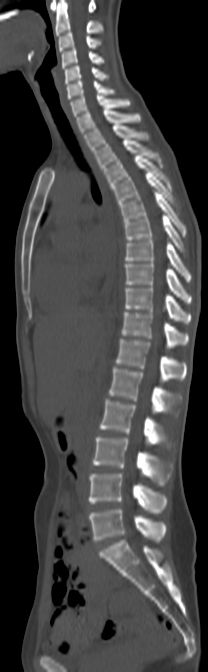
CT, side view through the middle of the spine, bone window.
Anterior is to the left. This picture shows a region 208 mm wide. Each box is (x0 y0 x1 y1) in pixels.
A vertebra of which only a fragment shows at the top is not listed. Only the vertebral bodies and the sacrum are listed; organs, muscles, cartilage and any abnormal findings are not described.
Vertebral bodies, top to bottom:
- C2: (55 0 70 35) (cut by the top edge)
- C3: (59 36 73 47)
- C4: (62 51 76 63)
- C5: (64 66 80 80)
- C6: (68 84 82 95)
- C7: (72 99 85 113)
- T1: (78 115 93 129)
- T2: (87 131 102 146)
- T3: (97 148 113 165)
- T4: (105 164 124 182)
- T5: (114 181 136 200)
- T6: (122 201 144 219)
- T7: (125 219 149 239)
- T8: (126 243 152 260)
- T9: (126 264 152 284)
- T10: (126 288 152 308)
- T11: (123 315 151 335)
- T12: (119 341 147 365)
- L1: (111 369 141 397)
- L2: (103 402 133 431)
- L3: (95 438 127 464)
- L4: (91 474 121 500)
- L5: (91 510 122 539)
- Sacrum and coccyx: (100 540 194 659)